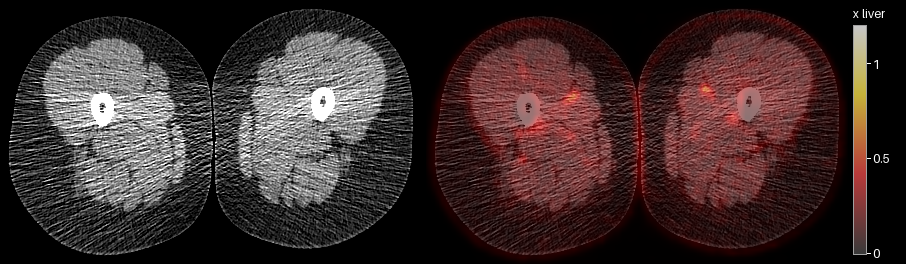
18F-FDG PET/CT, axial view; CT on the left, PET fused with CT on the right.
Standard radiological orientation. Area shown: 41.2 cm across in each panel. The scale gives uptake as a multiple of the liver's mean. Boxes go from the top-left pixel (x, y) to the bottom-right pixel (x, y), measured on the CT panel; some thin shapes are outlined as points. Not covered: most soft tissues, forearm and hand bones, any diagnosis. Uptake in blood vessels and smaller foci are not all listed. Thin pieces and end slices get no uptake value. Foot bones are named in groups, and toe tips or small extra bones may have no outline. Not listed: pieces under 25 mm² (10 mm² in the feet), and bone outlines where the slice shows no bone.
The slice passes through the thighs.
Outlined structures:
Left femur: (310, 87) to (335, 121); about 0.2 x liver
Right femur: (90, 92) to (114, 126); about 0.2 x liver